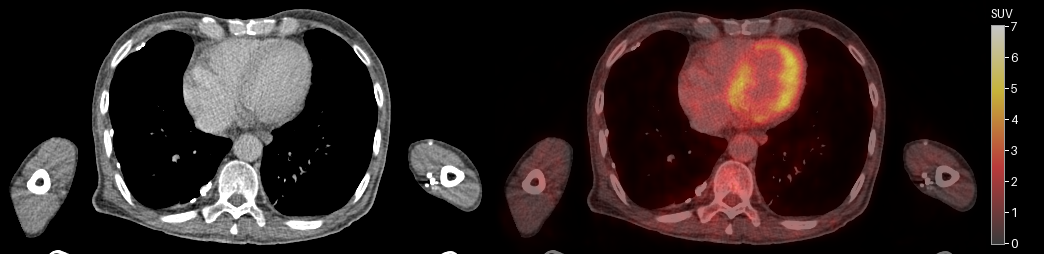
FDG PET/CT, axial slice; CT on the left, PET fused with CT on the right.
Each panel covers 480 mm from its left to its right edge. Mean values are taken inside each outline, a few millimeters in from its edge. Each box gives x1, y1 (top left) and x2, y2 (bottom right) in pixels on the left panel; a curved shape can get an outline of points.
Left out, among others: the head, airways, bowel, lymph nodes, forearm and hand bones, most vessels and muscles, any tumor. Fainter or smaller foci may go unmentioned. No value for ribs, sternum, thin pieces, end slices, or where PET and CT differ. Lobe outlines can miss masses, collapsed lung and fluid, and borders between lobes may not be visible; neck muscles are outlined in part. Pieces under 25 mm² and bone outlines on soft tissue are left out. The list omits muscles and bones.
Chest.
Lower lobe of the left lung x1=260 y1=78 x2=376 y2=214: mean SUV 0.4. Lower lobe of the right lung x1=110 y1=82 x2=230 y2=207: mean SUV 0.4. Middle lobe of the right lung x1=111 y1=31 x2=192 y2=106: mean SUV 0.3. Upper lobe of the left lung x1=305 y1=28 x2=369 y2=97: mean SUV 0.4. Heart muscle outline 280,39 301,42 309,50 313,65 312,83 306,100 292,117 268,123 256,115 269,115 289,104 302,84 305,59 300,50 280,46 273,51 250,88 247,95 249,107 240,103 237,91 251,62: mean SUV 2.9. Right atrium, x1=182 y1=67 x2=236 y2=132, mean SUV 1.6. Left ventricle x1=248 y1=47 x2=304 y2=114: mean SUV 2.8. Right ventricle, x1=202 y1=38 x2=279 y2=95, mean SUV 1.6. The aorta is at x1=233 y1=135 x2=262 y2=161, mean SUV 1.5.